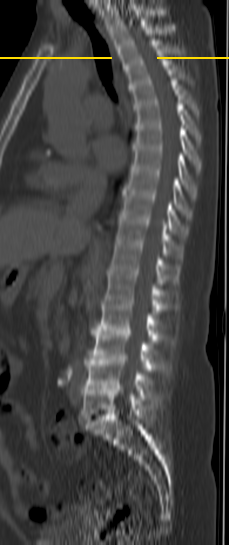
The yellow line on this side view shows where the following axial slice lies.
The line crosses the T3 vertebral body.
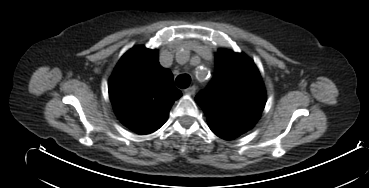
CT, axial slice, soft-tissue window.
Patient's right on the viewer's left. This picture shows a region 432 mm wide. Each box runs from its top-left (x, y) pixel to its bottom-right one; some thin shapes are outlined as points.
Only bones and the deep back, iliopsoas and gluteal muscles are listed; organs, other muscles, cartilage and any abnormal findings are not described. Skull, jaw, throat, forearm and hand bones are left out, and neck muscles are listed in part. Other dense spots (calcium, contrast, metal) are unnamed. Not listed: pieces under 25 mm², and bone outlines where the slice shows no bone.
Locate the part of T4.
At (187, 122) to (210, 141) and (160, 122) to (183, 138).
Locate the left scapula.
Outline (300, 108) (306, 109) (308, 113) (292, 122) (288, 134) (281, 142) (284, 150) (282, 154) (275, 155) (275, 147) (272, 144) (240, 150) (244, 145) (255, 145) (282, 133) (293, 112).
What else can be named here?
Right rib 3: (102, 81) to (108, 101)
Left rib 2: (254, 57) to (263, 74)
Right rib 2: (118, 40) to (131, 57)
Sternum: (169, 25) to (215, 40)
Right rib 1: (147, 42) to (154, 48)
Right scapula: outline (69, 94) (78, 100) (89, 122) (95, 127) (101, 127) (87, 133) (91, 141) (89, 144) (80, 140) (86, 131) (78, 112) (71, 104) (63, 101) (63, 98) and (107, 131) to (128, 143)
T3: (174, 96) to (197, 116) and (178, 130) to (191, 136)
Left paraspinal muscles: (188, 136) to (210, 154)
Left rib 4: (198, 114) to (213, 137) and (236, 131) to (256, 145)
Right rib 4: outline (172, 112) (174, 114) (173, 121) (161, 133) (149, 139) (133, 140) (122, 134) (116, 127) (116, 125) (136, 136) (150, 135) (158, 131) (168, 121)
Left rib 3: (264, 97) to (271, 112)
Left rib 1: (234, 44) to (239, 52)
Right paraspinal muscles: (156, 134) to (180, 152)